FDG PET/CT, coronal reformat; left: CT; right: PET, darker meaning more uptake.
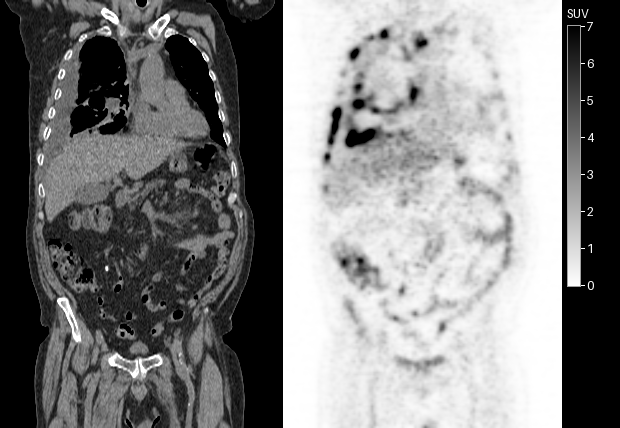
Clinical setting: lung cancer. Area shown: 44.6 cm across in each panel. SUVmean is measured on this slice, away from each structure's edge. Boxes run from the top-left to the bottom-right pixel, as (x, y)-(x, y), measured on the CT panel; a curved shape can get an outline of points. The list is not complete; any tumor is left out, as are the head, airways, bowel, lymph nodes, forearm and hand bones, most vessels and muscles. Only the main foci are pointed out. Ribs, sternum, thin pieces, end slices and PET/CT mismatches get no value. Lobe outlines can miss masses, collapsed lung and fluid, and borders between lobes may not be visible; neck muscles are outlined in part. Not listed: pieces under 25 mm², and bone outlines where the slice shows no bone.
The plane lies in the middle of the trunk.
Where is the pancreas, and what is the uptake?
Outline (156, 178) (158, 180) (161, 178) (163, 183) (148, 190) (141, 202) (136, 204) (133, 209) (130, 209) (132, 197) (138, 195) (147, 182); SUVmean about 1.2, below the liver.
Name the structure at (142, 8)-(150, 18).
Left thyroid lobe.
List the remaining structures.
Urinary bladder: (130, 342)-(147, 354); peak SUV 1.6 in this picture
Right clavicle: (101, 8)-(117, 23) and (120, 28)-(123, 35); SUVmean about 1.0
Stomach: (168, 150)-(187, 172); SUVmean about 2.6; in or next to it: peak SUV 4.6 in this picture
Left external iliac or femoral artery: (174, 338)-(186, 369)
Left upper lobe: outline (172, 36) (180, 36) (187, 39) (206, 64) (208, 78) (213, 84) (213, 95) (210, 96) (210, 100) (216, 103) (217, 117) (222, 128) (222, 140) (225, 145) (211, 138) (211, 128) (204, 111) (176, 76) (169, 53) (165, 48) (167, 39); SUVmean about 0.6, well below the liver
Left ribs: (164, 28)-(177, 37) and (189, 39)-(194, 44) and (202, 53)-(207, 61) and (209, 71)-(215, 80) and (216, 92)-(219, 102) and (218, 111)-(222, 121) and (223, 133)-(229, 144) and (231, 161)-(235, 175)
Portal and splenic vein: (113, 175)-(120, 185)
Right ribs: (98, 26)-(110, 35) and (79, 36)-(86, 40) and (65, 51)-(70, 59) and (59, 69)-(64, 80) and (54, 90)-(60, 98) and (49, 107)-(53, 119) and (43, 128)-(49, 140) and (38, 154)-(42, 164) and (38, 184)-(43, 196)
Left iliopsoas: (190, 325)-(203, 361)
Aorta: (139, 54)-(164, 108); SUVmean about 1.6, below the liver
Right external iliac or femoral artery: (96, 330)-(102, 343)
Left pubic bone: (139, 355)-(161, 376); SUVmean about 2.9
Gallbladder: (74, 184)-(107, 204); SUVmean about 1.0, below the liver
Right thyroid lobe: (129, 2)-(141, 20)
Left clavicle: (148, 15)-(168, 37); SUVmean about 1.8
Myocardium: (174, 107)-(208, 138); SUVmean about 1.4, below the liver
Pulmonary artery: (164, 79)-(182, 93); SUVmean about 1.5, below the liver
Right atrium: (130, 96)-(154, 134); SUVmean about 1.9, below the liver
Right iliopsoas: (73, 317)-(95, 373); SUVmean about 1.0
Left external iliac or femoral vein: (170, 345)-(180, 369)
Right pubic bone: (108, 353)-(138, 376); SUVmean about 2.4
Right external iliac or femoral vein: (101, 342)-(106, 352)
Liver: (44, 133)-(184, 221); SUVmean about 2.3 away from the focus
Right ilium: outline (59, 297) (67, 298) (69, 309) (79, 330) (80, 341) (73, 339) (66, 313) (57, 303) (57, 298); SUVmean about 2.3
Right ventricle: (153, 94)-(189, 138); SUVmean about 1.5, below the liver
Left ventricle: (185, 115)-(204, 134); SUVmean about 1.4, below the liver
Right gluteus minimus: (61, 313)-(66, 333)
Increased uptake in the chest, right of the midline, next to the liver covers (59, 71)-(123, 147) (peak over SUV 7, where the scale ends). An area of increased uptake lies in the chest, right of the midline, covering (45, 105)-(59, 145); peak over SUV 7, where the scale ends. There is a focus of increased uptake in the chest, right of the midline (peak over SUV 7, where the scale ends), at (65, 47)-(77, 61). Focal uptake in the chest, right of the midline, next to a right rib, at (84, 28)-(106, 40): peak over SUV 7, where the scale ends. A focus of increased uptake lies in the chest, near the midline, next to the right atrium, at (125, 81)-(138, 106); peak over SUV 7, where the scale ends. Focal uptake in the chest, near the midline, at (130, 32)-(144, 52): peak over SUV 7, where the scale ends.
There is increased uptake outside the named organs at (72, 257)-(86, 275), (57, 257)-(66, 267) and (117, 289)-(119, 292) (brightest of these: peak SUV 6.9 in this picture).